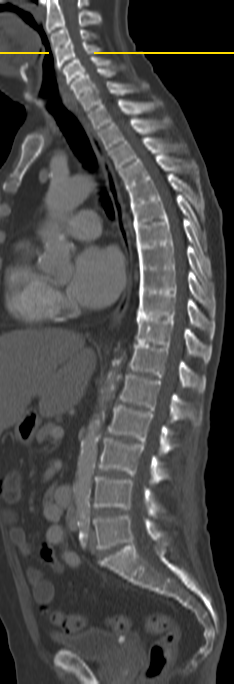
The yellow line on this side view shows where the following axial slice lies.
Level: C4.
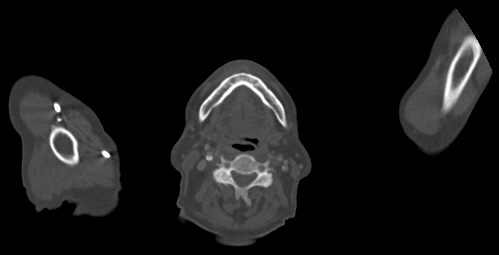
Axial CT, bone window.
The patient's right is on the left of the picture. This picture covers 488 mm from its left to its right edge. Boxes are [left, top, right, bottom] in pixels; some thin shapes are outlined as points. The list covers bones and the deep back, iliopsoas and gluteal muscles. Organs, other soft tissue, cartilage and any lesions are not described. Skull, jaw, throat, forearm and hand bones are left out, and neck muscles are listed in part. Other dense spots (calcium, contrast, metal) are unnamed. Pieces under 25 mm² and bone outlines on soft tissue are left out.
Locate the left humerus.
At [441, 35, 480, 115].
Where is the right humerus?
At [49, 123, 79, 167].
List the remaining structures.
C4: [213, 154, 272, 204]